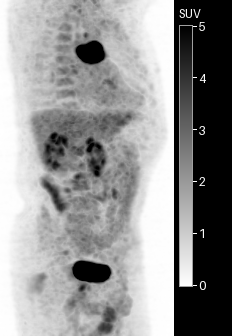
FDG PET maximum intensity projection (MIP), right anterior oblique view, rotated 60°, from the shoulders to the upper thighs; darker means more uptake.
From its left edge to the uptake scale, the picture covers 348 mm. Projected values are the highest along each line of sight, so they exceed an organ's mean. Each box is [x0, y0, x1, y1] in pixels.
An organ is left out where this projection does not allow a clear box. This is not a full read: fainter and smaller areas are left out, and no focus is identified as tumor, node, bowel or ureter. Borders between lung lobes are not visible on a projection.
Liver, [30, 108, 136, 189], around SUV 2.6 as projected. The right kidney is at [38, 127, 75, 179], peak above the display maximum of SUV 5. The left kidney is at [81, 134, 112, 189], peak above the display maximum of SUV 5. The bladder is at [69, 259, 113, 288], peak above the display maximum of SUV 5.
Increased uptake in the chest, right of the midline covers [73, 40, 106, 65] (peak above the display maximum of SUV 5).
Further areas of uptake project over the abdomen or pelvis at [45, 182, 63, 210]; SUV up to 4.4 here.